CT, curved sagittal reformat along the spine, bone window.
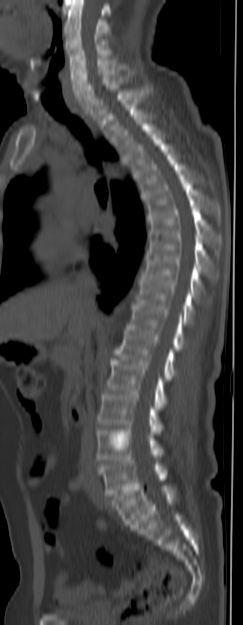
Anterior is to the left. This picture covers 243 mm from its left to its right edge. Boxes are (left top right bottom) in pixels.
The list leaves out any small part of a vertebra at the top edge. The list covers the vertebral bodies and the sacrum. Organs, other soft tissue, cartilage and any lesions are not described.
C2 at (65 0 84 34) (only partly shown). C3: (66 35 81 49). C4 at (69 50 84 64). The C5 vertebra is at (70 65 85 79). The C6 vertebra is at (73 79 88 91). C7: (79 90 95 109). T1 at (94 103 108 121). T2: (103 119 119 136). The T3 vertebra is at (116 135 134 155). T4 at (128 150 153 174). The T5 vertebra is at (137 170 163 194). T6: (147 190 175 214). T7 at (150 215 180 239). The T8 vertebra is at (149 240 180 259). T9 at (144 260 179 284). T10 at (136 283 173 309). T11 at (130 310 163 335). The T12 vertebra is at (120 335 154 364). The L1 vertebra is at (109 363 143 394). The L2 vertebra is at (99 395 135 424). The L3 vertebra is at (96 430 130 464). L4: (100 460 138 494). L5 at (114 495 155 519). Sacrum and coccyx at (124 510 201 614).